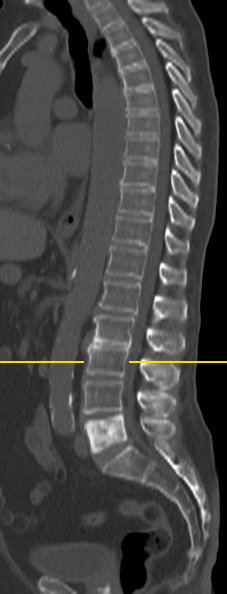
Sagittal CT along the spine; the yellow line, broken over the vertebra, marks the level of the next picture.
The line crosses the L3 vertebral body.
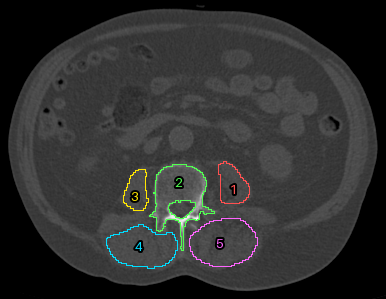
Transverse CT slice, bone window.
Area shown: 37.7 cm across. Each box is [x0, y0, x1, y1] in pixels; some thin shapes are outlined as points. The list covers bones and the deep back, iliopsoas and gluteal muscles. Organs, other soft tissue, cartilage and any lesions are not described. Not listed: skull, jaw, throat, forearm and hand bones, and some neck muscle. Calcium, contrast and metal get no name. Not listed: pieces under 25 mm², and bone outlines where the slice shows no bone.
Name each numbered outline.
1: left psoas
2: L3 vertebra
3: right psoas
4: right deep back muscles
5: left deep back muscles